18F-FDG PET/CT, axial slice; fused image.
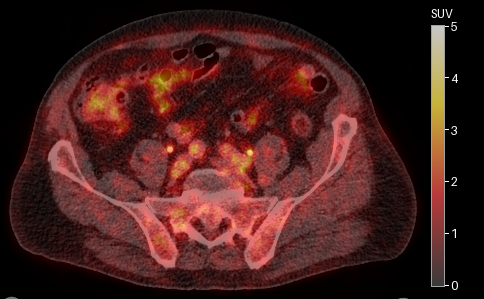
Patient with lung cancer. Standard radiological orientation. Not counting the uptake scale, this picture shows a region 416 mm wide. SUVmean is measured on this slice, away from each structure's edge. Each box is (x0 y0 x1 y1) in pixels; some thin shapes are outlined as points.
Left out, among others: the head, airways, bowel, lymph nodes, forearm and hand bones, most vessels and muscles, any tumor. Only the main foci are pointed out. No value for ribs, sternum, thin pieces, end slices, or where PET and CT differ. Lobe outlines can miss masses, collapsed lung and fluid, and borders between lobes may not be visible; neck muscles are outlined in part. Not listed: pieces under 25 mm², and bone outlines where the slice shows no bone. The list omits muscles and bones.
The slice passes through the pelvis.
Anatomy and uptake:
Left iliac artery: (221 144 250 166); SUVmean 2.2
Right common iliac artery: (188 140 204 157); SUVmean 2.4
Left iliac vein: (214 156 249 180); SUVmean 1.8
Right iliac vein: (171 153 192 177); SUVmean 2.4